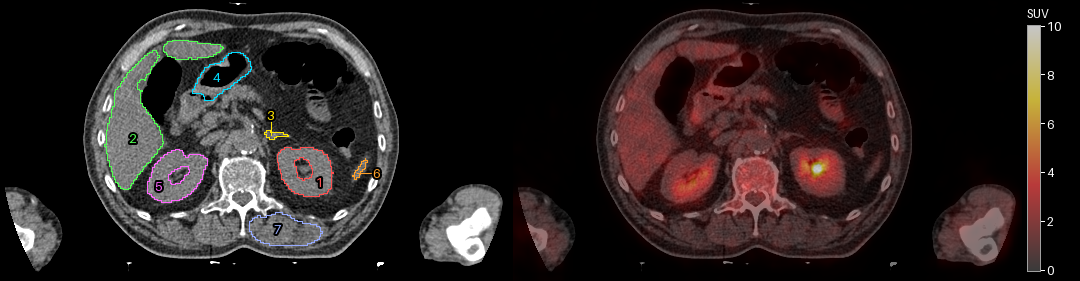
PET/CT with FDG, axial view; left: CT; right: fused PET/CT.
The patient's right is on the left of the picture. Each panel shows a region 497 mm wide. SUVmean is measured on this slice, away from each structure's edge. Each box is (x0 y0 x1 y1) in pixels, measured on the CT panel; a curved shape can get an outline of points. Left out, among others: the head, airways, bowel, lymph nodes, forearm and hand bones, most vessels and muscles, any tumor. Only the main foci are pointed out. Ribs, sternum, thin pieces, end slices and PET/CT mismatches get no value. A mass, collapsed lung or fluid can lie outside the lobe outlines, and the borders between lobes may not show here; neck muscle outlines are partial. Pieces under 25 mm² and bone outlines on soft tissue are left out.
The slice passes through the abdomen.
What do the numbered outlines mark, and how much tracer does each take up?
1: left kidney, mean SUV 2.5
2: liver, mean SUV 1.7
3: left adrenal
4: stomach with its contents, mean SUV 1.2
5: right kidney, mean SUV 2.5
6: spleen
7: left paraspinal muscles, mean SUV 0.7
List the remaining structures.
Gallbladder: (138 80 145 89)
Pancreas: (217 84 260 108); mean SUV 1.2
Aorta: (232 130 259 153); mean SUV 1.1
IVC: (201 132 219 145)
Portal or splenic vein: (203 112 217 125) and (252 107 263 119)
Right paraspinal muscles: (161 215 237 243); mean SUV 0.7
Left humerus: (447 208 491 247); mean SUV 0.7
Right humerus: (17 227 33 251); mean SUV 1.0
Vertebra: outline 244,157 260,164 263,169 262,193 273,198 282,208 266,209 265,214 260,209 249,208 243,217 245,233 240,234 241,217 237,209 226,209 222,213 219,209 203,213 201,209 223,196 220,167 224,161; mean SUV 2.4
Right ribs: (103 95 111 109) and (98 130 103 143) and (104 175 114 189) and (137 210 148 219) and (171 212 185 217)
Left ribs: (374 101 380 117) and (378 135 384 149) and (369 175 377 189) and (334 209 347 219)
Increased uptake in or close to the left kidney lies at (288 158 316 179); peak above the display maximum of SUV 10. On PET there is increased uptake at (166 177 183 190) and (187 170 194 179), in or next to the right kidney (highest among them: SUV up to 5.1 here).